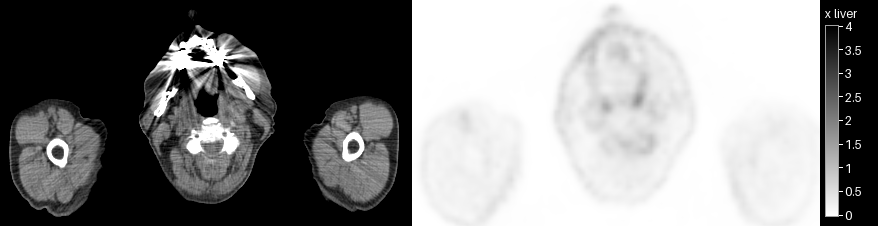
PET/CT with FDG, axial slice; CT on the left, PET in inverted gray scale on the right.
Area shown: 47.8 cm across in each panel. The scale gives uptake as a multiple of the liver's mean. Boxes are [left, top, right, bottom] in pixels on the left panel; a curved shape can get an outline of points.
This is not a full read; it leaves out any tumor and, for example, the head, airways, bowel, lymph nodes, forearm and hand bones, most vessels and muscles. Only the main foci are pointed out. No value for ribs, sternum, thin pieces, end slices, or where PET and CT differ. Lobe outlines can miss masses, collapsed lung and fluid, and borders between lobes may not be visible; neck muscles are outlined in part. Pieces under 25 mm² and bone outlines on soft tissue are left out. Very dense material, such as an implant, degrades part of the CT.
Level of the middle cervical spine.
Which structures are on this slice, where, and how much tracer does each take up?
[{"structure": "left humerus", "location": "[343, 132, 363, 161]", "uptake": "about 0.2 x liver"}, {"structure": "right humerus", "location": "[47, 139, 67, 167]", "uptake": "about 0.1 x liver"}, {"structure": "cervical vertebrae (parts of three levels)", "location": "[204, 118, 216, 123] and [188, 125, 238, 153] and [188, 144, 200, 153]", "uptake": "about 0.5 x liver"}]
There is a focus of increased uptake at the level of the middle of the neck, left of the midline, in front of the spine (up to 1.7 x liver), at [222, 95, 229, 104].